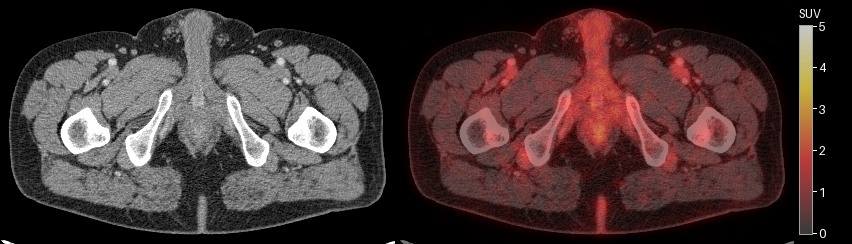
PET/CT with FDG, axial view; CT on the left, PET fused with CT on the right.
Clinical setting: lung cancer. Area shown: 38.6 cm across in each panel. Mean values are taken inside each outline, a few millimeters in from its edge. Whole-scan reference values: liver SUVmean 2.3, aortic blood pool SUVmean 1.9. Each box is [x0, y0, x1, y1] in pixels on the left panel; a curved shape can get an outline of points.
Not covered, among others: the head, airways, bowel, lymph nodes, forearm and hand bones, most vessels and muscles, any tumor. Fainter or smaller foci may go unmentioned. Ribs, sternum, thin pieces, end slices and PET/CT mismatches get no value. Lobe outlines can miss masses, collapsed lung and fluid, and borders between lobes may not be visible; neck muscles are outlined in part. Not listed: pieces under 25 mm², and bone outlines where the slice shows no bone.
Pelvis.
On this slice:
Left gluteus maximus: [223, 163, 359, 209]; mean SUV 0.5
Right gluteus maximus: [46, 162, 179, 209]; mean SUV 0.5
Left iliopsoas muscle: [294, 99, 305, 110]
Right iliopsoas muscle: [86, 96, 98, 108]
Left ischiopubic ramus and ischium: outline 228,93 238,100 245,124 268,143 267,158 258,167 246,161 242,139 226,108 225,96; mean SUV 1.0
Right ischiopubic ramus and ischium: outline 166,89 172,91 172,102 156,126 150,156 144,164 136,165 126,152 125,139 151,121; mean SUV 0.8
Left femur: [288, 107, 336, 152]; mean SUV 1.0
Right femur: [61, 108, 109, 153]; mean SUV 0.8